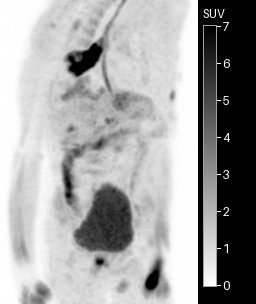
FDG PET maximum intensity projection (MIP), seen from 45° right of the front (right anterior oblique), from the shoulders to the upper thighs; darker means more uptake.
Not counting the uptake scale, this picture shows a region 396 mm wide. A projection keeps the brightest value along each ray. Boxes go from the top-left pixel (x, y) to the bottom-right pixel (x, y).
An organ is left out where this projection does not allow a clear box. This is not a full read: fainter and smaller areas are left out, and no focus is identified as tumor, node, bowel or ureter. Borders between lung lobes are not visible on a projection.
Stomach (102, 87) to (166, 139): peak SUV 4.5 in this picture. The left kidney is at (98, 116) to (130, 154), peak SUV 4.5 in this picture. Right kidney, (56, 119) to (91, 163), peak SUV 5.0 in this picture. Urinary bladder (73, 180) to (136, 256): peak SUV 6.5 in this picture.
An area of increased uptake lies in or next to an elbow, forearm or hand, covering (143, 258) to (161, 292); peak over SUV 7, where the scale ends. Increased uptake in the chest covers (62, 0) to (127, 91) (peak over SUV 7, where the scale ends). A focus of increased uptake lies over the liver, at (92, 138) to (106, 150); peak SUV 5.9 in this picture. Focal uptake in or next to an elbow, forearm or hand, at (38, 288) to (46, 295): peak SUV 4.5 in this picture. Focal uptake in the chest, right of the midline, at (89, 86) to (106, 99): peak SUV 3.6 in this picture.
Further increased uptake at (62, 164) to (74, 205) and (93, 257) to (105, 267) (highest among them: peak over SUV 7, where the scale ends) lies outside the named organs, though on this projection it may overlap them. There is also increased uptake at (66, 155) to (73, 166) on this projection (peak SUV 4.7 in this picture).